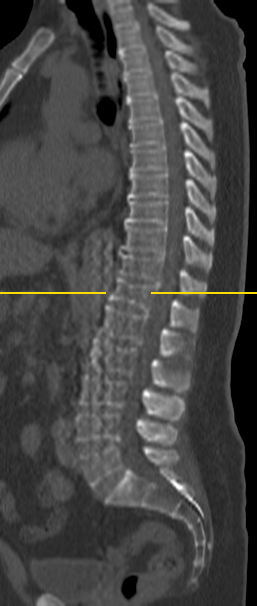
The yellow line on this side view shows where the following axial slice lies.
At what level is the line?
The line crosses the T12 vertebral body.
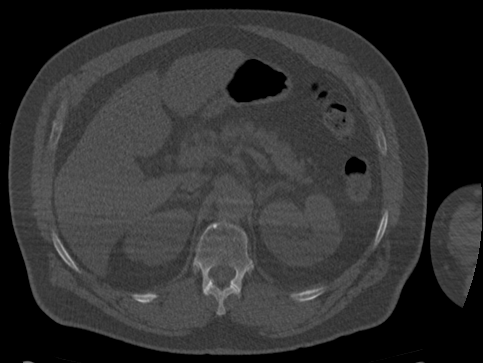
Transverse CT slice, bone window.
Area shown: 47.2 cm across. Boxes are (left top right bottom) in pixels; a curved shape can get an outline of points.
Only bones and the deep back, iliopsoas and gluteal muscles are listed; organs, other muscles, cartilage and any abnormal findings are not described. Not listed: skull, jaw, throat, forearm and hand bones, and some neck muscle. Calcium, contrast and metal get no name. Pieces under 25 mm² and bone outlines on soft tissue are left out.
Anatomy:
- Part of T11: outline 211,285 214,285 220,291 231,285 236,290 236,293 231,292 222,299 225,312 221,315 217,313 219,299 213,293 206,293
- T12 vertebra: (195 219 251 297)
- Left 9th rib: (376 128 385 152)
- Left 10th rib: (376 210 387 244)
- Left 11th rib: (291 287 325 300)
- Right 9th rib: (51 122 61 143)
- Right 10th rib: (51 230 77 270)
- Right 11th rib: (131 293 156 302)
- Left deep back muscles: (231 288 299 329)
- Right deep back muscles: (140 285 213 329)